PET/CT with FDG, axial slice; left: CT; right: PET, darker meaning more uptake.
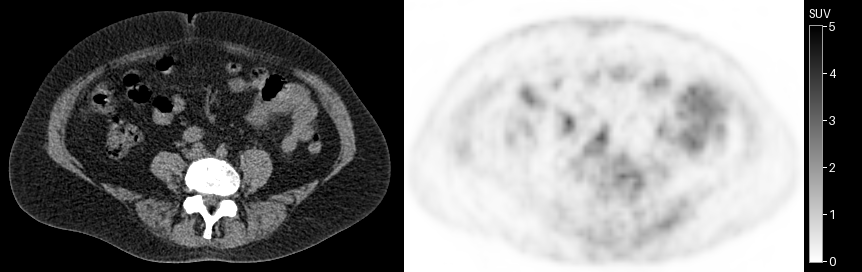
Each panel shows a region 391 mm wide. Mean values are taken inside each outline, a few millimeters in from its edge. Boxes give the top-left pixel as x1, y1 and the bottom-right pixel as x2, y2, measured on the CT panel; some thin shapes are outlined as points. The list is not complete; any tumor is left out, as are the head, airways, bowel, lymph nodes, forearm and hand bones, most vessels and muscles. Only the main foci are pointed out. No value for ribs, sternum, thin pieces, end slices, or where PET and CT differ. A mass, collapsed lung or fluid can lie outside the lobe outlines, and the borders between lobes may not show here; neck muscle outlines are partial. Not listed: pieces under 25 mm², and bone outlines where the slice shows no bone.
The slice passes through the abdomen.
Left common iliac artery: x1=217 y1=146 x2=226 y2=156. Right common iliac artery: x1=192 y1=143 x2=203 y2=151. Left common iliac vein at x1=200 y1=152 x2=210 y2=156. The right common iliac vein is at x1=186 y1=149 x2=199 y2=159. The left paraspinal muscles are at x1=217 y1=206 x2=283 y2=247, mean SUV 1.2. Right paraspinal muscles, x1=137 y1=204 x2=202 y2=245, mean SUV 0.8. Left psoas muscle x1=240 y1=149 x2=270 y2=188: mean SUV 1.0. Right psoas muscle x1=154 y1=152 x2=183 y2=183: mean SUV 1.0. Vertebrae (parts of two levels), x1=186 y1=158 x2=239 y2=194 and x1=184 y1=195 x2=200 y2=208 and outline 195,200 202,203 206,213 211,217 220,210 221,204 228,206 234,214 218,217 211,225 210,237 204,237 206,221 203,215 199,211 187,211 and x1=223 y1=200 x2=236 y2=211, mean SUV 1.8.